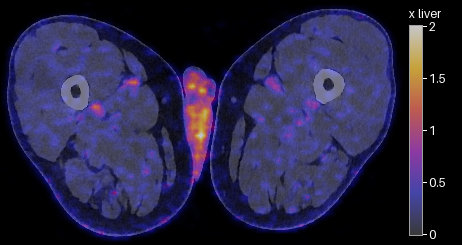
[18F]FDG PET/CT, transverse slice; fused image.
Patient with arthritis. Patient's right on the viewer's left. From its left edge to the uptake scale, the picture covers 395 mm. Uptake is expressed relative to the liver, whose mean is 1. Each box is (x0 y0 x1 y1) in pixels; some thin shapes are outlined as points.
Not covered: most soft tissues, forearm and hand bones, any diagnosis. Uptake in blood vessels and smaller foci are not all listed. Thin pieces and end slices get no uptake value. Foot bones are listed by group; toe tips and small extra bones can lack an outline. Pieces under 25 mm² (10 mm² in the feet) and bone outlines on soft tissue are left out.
Thighs.
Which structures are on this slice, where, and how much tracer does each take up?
The left femur is at (314 67 345 102), mean uptake 0.1 times the liver's. Right femur, (60 73 90 109), mean uptake 0.1 times the liver's.
Increased uptake between the thighs covers (184 72 215 166) (peak above 2 times the liver's mean, the top of the scale).